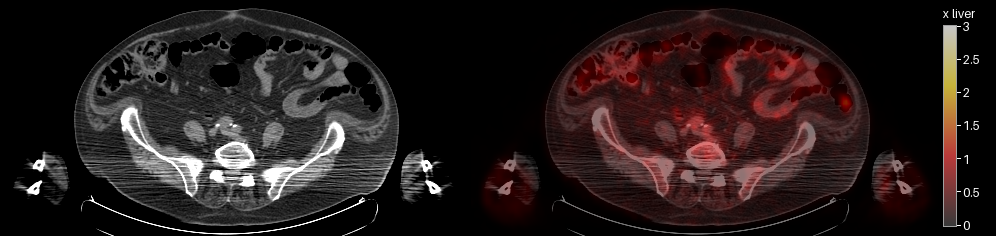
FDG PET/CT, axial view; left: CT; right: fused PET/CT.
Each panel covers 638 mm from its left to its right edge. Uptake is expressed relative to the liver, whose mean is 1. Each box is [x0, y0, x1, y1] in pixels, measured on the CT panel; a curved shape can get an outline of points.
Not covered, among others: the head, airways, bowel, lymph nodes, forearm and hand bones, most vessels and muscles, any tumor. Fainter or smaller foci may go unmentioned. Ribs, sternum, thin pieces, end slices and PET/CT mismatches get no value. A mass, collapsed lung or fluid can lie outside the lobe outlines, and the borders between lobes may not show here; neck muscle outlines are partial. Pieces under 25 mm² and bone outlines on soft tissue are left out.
The slice passes through the pelvis.
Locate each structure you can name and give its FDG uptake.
[{"structure": "left common iliac artery", "location": "[232, 125, 241, 132]"}, {"structure": "right common iliac artery", "location": "[216, 117, 232, 127]"}, {"structure": "left common iliac vein", "location": "[225, 129, 243, 141]"}, {"structure": "right common iliac vein", "location": "[209, 129, 216, 135]"}, {"structure": "left paraspinal muscles", "location": "[234, 189, 266, 210]", "uptake": "about 0.3 x liver"}, {"structure": "right paraspinal muscles", "location": "[198, 179, 225, 207]", "uptake": "about 0.3 x liver"}, {"structure": "left gluteus medius", "location": "outline 331,152 335,157 328,172 295,192 283,192 285,185 293,176", "uptake": "about 0.2 x liver"}, {"structure": "right gluteus medius", "location": "outline 127,140 132,140 149,155 171,166 179,175 181,185 174,186 139,167 128,150", "uptake": "about 0.2 x liver"}, {"structure": "left psoas muscle", "location": "[261, 123, 282, 145]", "uptake": "about 0.4 x liver"}, {"structure": "left iliacus muscle", "location": "outline 324,131 325,134 322,143 313,154 296,164 287,165 282,163 284,160 299,160 303,158"}, {"structure": "right psoas muscle", "location": "[185, 122, 204, 141]", "uptake": "about 0.4 x liver"}, {"structure": "right iliacus muscle", "location": "[151, 141, 180, 155]"}, {"structure": "left iliac bone", "location": "outline 333,122 339,124 343,132 344,139 339,149 319,157 292,174 284,183 278,197 271,199 268,191 275,170 284,167 298,168 311,159 324,143 328,129", "uptake": "about 0.4 x liver"}, {"structure": "right iliac bone", "location": "outline 132,106 136,109 144,138 155,150 167,157 188,157 190,166 196,173 197,187 194,194 191,196 186,192 182,176 171,163 146,149 127,130 122,129 122,114", "uptake": "about 0.5 x liver"}, {"structure": "sacrum", "location": "[190, 158, 203, 173] and [262, 169, 275, 180]"}, {"structure": "vertebra", "location": "[215, 142, 253, 167] and [213, 176, 222, 181] and [241, 180, 249, 186]", "uptake": "about 0.7 x liver"}]